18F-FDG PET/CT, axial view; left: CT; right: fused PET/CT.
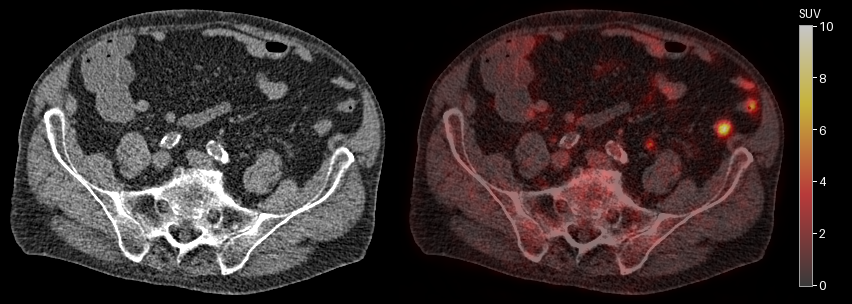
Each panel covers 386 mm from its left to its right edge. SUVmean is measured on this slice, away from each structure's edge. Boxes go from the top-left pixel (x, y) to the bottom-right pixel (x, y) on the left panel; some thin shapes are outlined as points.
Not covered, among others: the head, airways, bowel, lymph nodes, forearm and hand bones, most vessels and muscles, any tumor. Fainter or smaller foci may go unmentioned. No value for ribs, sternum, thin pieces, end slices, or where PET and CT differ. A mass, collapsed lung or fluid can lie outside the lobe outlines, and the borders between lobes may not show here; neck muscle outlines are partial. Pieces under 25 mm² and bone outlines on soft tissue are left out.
The slice passes through the pelvis.
Structures:
- Left iliac artery: (207, 141) to (229, 163); mean SUV 1.9
- Right iliac artery: (161, 132) to (180, 148)
- Left iliac vein: (187, 151) to (214, 168); mean SUV 1.7
- Right iliac vein: (152, 151) to (169, 170); mean SUV 1.5
- Left paraspinal muscles: (186, 251) to (214, 274); mean SUV 0.6
- Right paraspinal muscles: (147, 243) to (173, 270); mean SUV 0.7
- Left gluteus maximus: (247, 248) to (310, 274); mean SUV 0.5
- Right gluteus maximus: (47, 217) to (117, 262); mean SUV 0.5
- Left gluteus medius: outline (351, 174) (359, 180) (362, 205) (348, 227) (334, 236) (311, 237) (276, 250) (261, 250) (261, 246) (290, 221) (330, 203); mean SUV 0.7
- Right gluteus medius: outline (37, 138) (72, 187) (108, 218) (111, 223) (108, 233) (95, 230) (59, 208) (44, 204) (33, 193) (27, 176) (27, 151); mean SUV 0.8
- Left iliacus muscle: outline (326, 154) (330, 162) (319, 193) (300, 204) (277, 210) (266, 207) (267, 198) (284, 181) (302, 184) (317, 170); mean SUV 0.7
- Left psoas muscle: (244, 154) to (280, 191); mean SUV 0.9
- Right iliacus muscle: (66, 131) to (119, 187); mean SUV 0.7
- Right psoas muscle: (117, 134) to (149, 173); mean SUV 0.7
- Left iliac bone: outline (340, 146) (351, 152) (353, 160) (334, 190) (313, 207) (278, 225) (251, 249) (239, 268) (224, 274) (218, 255) (230, 238) (248, 231) (261, 214) (285, 214) (310, 203) (326, 191) (331, 158); mean SUV 1.3
- Right iliac bone: outline (52, 108) (62, 109) (65, 117) (65, 147) (72, 165) (98, 188) (116, 191) (123, 211) (142, 231) (146, 251) (137, 262) (121, 250) (117, 231) (100, 201) (66, 170) (53, 153) (44, 120) (44, 114); mean SUV 1.3
- Sacrum: (121, 171) to (256, 256); mean SUV 1.5
There is also increased uptake at (319, 122) to (331, 136) and (349, 101) to (357, 110) (highest among them: SUV up to 8.9 here), outside the named organs.